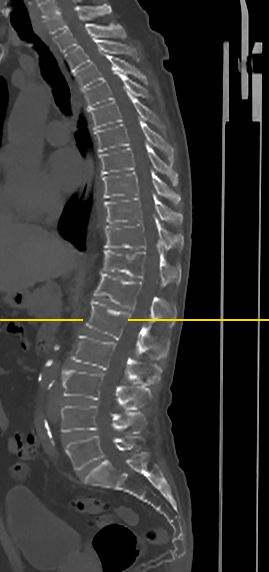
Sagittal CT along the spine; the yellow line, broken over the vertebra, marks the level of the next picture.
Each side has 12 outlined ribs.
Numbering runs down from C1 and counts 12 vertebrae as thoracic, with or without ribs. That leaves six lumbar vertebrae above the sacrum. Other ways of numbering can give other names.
Level: L2.
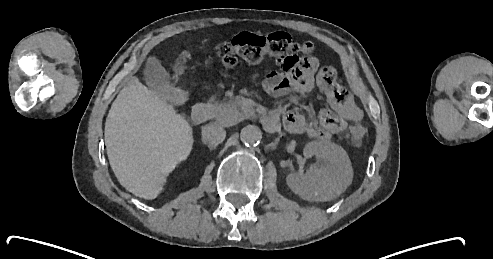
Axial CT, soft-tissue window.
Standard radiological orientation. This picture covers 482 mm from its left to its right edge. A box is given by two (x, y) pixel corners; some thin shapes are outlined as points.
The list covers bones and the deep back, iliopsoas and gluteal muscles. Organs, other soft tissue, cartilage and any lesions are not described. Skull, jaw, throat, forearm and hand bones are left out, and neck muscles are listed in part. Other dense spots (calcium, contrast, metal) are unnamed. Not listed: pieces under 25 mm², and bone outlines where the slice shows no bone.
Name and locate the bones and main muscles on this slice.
[{"structure": "part of L1", "location": "(222, 206)-(249, 239)"}, {"structure": "L2 vertebra", "location": "(213, 151)-(262, 220)"}, {"structure": "left 10th rib", "location": "(373, 107)-(378, 117)"}, {"structure": "left 11th rib", "location": "(367, 158)-(374, 177)"}, {"structure": "left 12th rib", "location": "(327, 201)-(341, 212)"}, {"structure": "right 11th rib", "location": "(99, 141)-(104, 165)"}, {"structure": "right 12th rib", "location": "(133, 200)-(154, 211)"}, {"structure": "right humerus", "location": "(44, 89)-(52, 96)"}, {"structure": "left deep back muscles", "location": "(244, 210)-(318, 242)"}, {"structure": "right deep back muscles", "location": "(153, 209)-(226, 239)"}, {"structure": "left psoas", "location": "(265, 166)-(275, 199)"}, {"structure": "right psoas", "location": "(202, 167)-(211, 189)"}]